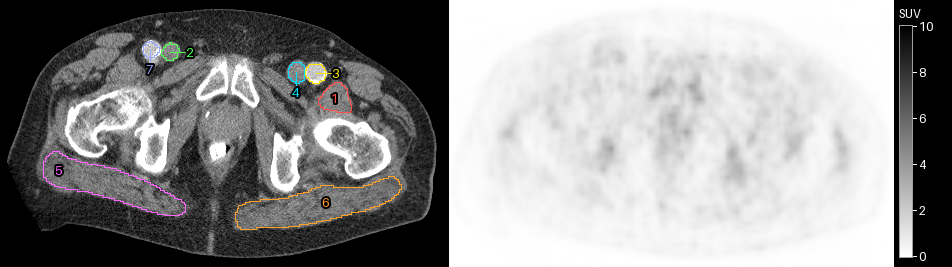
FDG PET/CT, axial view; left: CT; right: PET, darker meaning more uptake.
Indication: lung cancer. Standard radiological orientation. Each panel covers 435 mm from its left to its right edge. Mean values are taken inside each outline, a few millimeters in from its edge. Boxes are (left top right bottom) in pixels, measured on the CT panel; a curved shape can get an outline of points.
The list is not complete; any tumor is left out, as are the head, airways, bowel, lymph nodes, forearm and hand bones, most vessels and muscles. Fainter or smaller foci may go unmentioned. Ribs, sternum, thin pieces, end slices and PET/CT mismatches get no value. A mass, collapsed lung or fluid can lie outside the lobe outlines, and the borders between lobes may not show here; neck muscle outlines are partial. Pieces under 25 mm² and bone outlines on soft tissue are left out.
The slice passes through the pelvis.
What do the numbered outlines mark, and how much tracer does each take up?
1: left iliopsoas, SUVmean about 1.2
2: right femoral vein, SUVmean about 1.6
3: left femoral artery, SUVmean about 1.5
4: left femoral vein, SUVmean about 1.7
5: right gluteus maximus, SUVmean about 0.8
6: left gluteus maximus, SUVmean about 0.8
7: right femoral artery, SUVmean about 1.5
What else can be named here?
Right iliopsoas: (111 56 142 81); SUVmean about 1.0
Left ischium: (271 133 301 192); SUVmean about 2.2
Left pubic bone: (231 61 259 106); SUVmean about 2.4
Right ischium: (135 119 168 172); SUVmean about 1.8
Right pubic bone: (195 61 227 100); SUVmean about 2.3
Left femur: (312 117 390 178); SUVmean about 1.0
Right femur: (65 88 152 157); SUVmean about 0.8